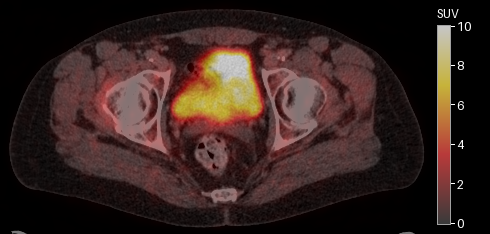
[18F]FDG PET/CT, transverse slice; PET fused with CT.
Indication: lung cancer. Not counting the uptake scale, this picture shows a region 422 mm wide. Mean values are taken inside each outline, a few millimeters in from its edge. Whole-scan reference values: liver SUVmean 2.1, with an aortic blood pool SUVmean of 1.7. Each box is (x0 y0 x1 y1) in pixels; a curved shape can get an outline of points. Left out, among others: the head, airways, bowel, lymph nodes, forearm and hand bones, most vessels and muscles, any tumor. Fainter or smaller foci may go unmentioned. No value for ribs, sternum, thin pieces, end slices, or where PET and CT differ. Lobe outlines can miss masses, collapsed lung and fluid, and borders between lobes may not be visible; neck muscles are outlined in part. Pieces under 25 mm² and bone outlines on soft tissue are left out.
Pelvis.
Urinary bladder, (173 47 261 119), peak above SUV 10, the top of the scale. The left external iliac or femoral artery is at (277 50 289 59). The right external iliac or femoral artery is at (145 50 156 61). The left external iliac or femoral vein is at (263 53 278 67). Right external iliac or femoral vein: (154 56 167 69). Left gluteus maximus (250 130 376 202): SUVmean 0.7. Right gluteus maximus (63 139 198 206): SUVmean 0.8. Left gluteus medius: (339 86 367 133). Right gluteus medius (51 80 89 139): SUVmean 0.9. Left gluteus minimus at (325 71 347 125). Right gluteus minimus: outline 85,96 89,97 93,110 110,126 112,132 99,129 83,115 80,105. Left iliopsoas, (288 48 319 70), SUVmean 0.9. Right iliopsoas, (105 51 142 72), SUVmean 0.9. The left hip bone around the acetabulum is at (262 68 315 150), SUVmean 1.3. Right hip bone around the acetabulum, (117 70 170 152), SUVmean 1.3. The coccyx or lowest sacrum is at (208 188 238 201). The left femur is at (282 77 326 122), SUVmean 0.6. Right femur, (103 80 149 124), SUVmean 0.9.